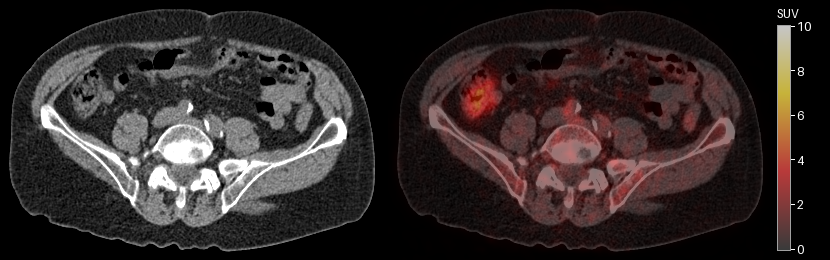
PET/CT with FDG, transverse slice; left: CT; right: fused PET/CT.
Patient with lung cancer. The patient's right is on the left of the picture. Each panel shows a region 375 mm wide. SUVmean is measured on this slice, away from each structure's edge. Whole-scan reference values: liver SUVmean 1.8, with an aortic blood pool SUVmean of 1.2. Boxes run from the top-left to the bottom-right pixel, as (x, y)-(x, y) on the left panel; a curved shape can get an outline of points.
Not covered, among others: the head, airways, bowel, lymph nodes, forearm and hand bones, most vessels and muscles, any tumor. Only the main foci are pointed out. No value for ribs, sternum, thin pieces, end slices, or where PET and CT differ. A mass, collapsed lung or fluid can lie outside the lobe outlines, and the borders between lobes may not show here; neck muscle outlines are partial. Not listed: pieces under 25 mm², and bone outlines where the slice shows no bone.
Pelvic level.
The left iliac artery is at (204, 117)-(224, 136), SUVmean about 1.4, below the liver. The right common iliac artery is at (178, 100)-(192, 113). The left common iliac vein is at (175, 114)-(201, 127). The right common iliac vein is at (151, 108)-(177, 128), SUVmean about 0.7, well below the liver. Left deep back muscles (188, 194)-(218, 224): SUVmean about 0.9. The right deep back muscles are at (139, 186)-(174, 222), SUVmean about 0.8. Left gluteus maximus at (242, 202)-(275, 213). Left gluteus medius (247, 146)-(337, 199): SUVmean about 0.8. Right gluteus medius, outline (51, 132) (66, 138) (97, 160) (112, 177) (112, 187) (56, 147), SUVmean about 0.8. Left iliopsoas (225, 118)-(318, 159): SUVmean about 0.8. The right psoas is at (113, 114)-(146, 150), SUVmean about 0.9. The right iliacus is at (78, 132)-(112, 150). Left ilium outline (332, 117) (340, 117) (346, 129) (340, 142) (259, 174) (237, 202) (222, 213) (222, 191) (251, 161) (274, 163) (294, 157) (312, 144): SUVmean about 1.6. Right ilium, outline (47, 103) (74, 134) (117, 155) (129, 176) (138, 181) (134, 205) (92, 154) (60, 131) (42, 125) (41, 108), SUVmean about 1.3. Sacrum, (218, 158)-(247, 176) and (128, 157)-(140, 165) and (207, 169)-(217, 179), SUVmean about 1.8. Vertebra (153, 125)-(212, 162) and (153, 171)-(175, 190) and (191, 175)-(210, 191) and (176, 188)-(184, 207): SUVmean about 1.7.
There is increased uptake outside the named organs at (84, 88)-(96, 110) (peak SUV 5.1 in this picture).